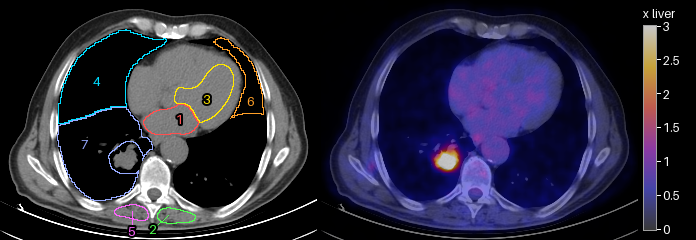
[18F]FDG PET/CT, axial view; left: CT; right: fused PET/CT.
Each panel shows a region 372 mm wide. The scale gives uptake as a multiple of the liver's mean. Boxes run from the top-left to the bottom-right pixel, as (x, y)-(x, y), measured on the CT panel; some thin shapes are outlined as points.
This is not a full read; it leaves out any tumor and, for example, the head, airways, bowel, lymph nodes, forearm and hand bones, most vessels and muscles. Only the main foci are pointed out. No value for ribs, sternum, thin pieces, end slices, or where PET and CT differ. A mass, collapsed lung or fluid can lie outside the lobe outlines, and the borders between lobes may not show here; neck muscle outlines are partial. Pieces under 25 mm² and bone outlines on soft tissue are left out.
Chest.
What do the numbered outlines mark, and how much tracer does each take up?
1: left atrium, mean uptake 0.8 times the liver's
2: left deep back muscles, mean uptake 0.5 times the liver's
3: left ventricle, mean uptake 0.8 times the liver's
4: right middle lobe, mean uptake 0.2 times the liver's
5: right deep back muscles, mean uptake 0.5 times the liver's
6: left upper lobe, mean uptake 0.2 times the liver's
7: right lower lobe, mean uptake 0.3 times the liver's
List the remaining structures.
Left lower lobe: (174, 114)-(266, 206); mean uptake 0.3 times the liver's
Myocardium: outline (217, 57) (236, 63) (241, 73) (241, 88) (230, 113) (214, 127) (203, 128) (200, 123) (214, 117) (231, 95) (234, 86) (231, 68) (224, 63) (217, 63) (196, 85) (184, 87) (178, 84) (204, 63); mean uptake 0.5 times the liver's
Right atrium: (127, 64)-(162, 112); mean uptake 0.8 times the liver's
Right ventricle: (155, 46)-(216, 85); mean uptake 0.7 times the liver's
Aorta: (161, 137)-(188, 164); mean uptake 0.8 times the liver's
Left scapula: (275, 148)-(288, 165)
Right scapula: outline (28, 155) (36, 159) (42, 169) (57, 184) (51, 183) (35, 170) (28, 161)
Sternum: (159, 26)-(183, 38)
Vertebrae (parts of two levels): (137, 157)-(173, 203) and (147, 204)-(159, 216)
Right ribs: (55, 62)-(71, 92) and (51, 113)-(57, 138) and (54, 153)-(68, 187) and (117, 185)-(139, 202) and (82, 199)-(102, 210)
Left ribs: (257, 69)-(269, 99) and (267, 116)-(274, 140) and (257, 151)-(269, 177) and (169, 188)-(196, 210) and outline (246, 192) (250, 194) (249, 197) (240, 206) (224, 216) (215, 216) (219, 210) (231, 204)
Focal uptake in the right lung field, in or next to the right lower lobe, at (111, 147)-(139, 171): peak over 3 x liver, where the scale ends.